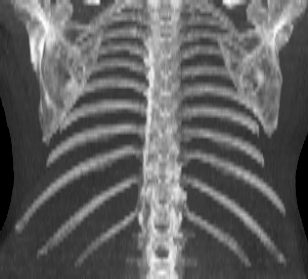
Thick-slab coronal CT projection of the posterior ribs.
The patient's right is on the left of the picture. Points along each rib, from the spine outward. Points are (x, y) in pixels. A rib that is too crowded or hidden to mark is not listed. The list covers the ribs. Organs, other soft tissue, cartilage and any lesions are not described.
Right rib 2: (136, 6) (93, 21)
Right rib 3: (135, 16) (114, 20)
Right rib 4: (134, 30) (113, 32)
Right rib 5: (134, 49) (113, 49)
Right rib 6: (134, 64) (113, 63) (93, 72)
Right rib 7: (134, 83) (113, 82) (93, 86)
Right rib 8: (133, 105) (112, 105) (91, 110)
Right rib 9: (132, 126) (111, 130) (90, 135)
Right rib 10: (132, 150) (111, 156) (90, 164)
Right rib 11: (130, 180) (110, 192) (89, 206)
Right rib 12: (131, 216) (110, 232) (90, 248)
Left rib 2: (193, 9)
Left rib 3: (193, 20) (234, 32)
Left rib 4: (193, 35) (213, 37)
Left rib 5: (193, 51) (213, 49)
Left rib 6: (193, 71) (213, 70)
Left rib 7: (192, 89) (213, 89) (234, 94)
Left rib 8: (192, 111) (212, 112) (233, 116)
Left rib 9: (191, 131) (211, 135) (232, 142)
Left rib 10: (190, 153) (211, 160) (231, 168)
Left rib 11: (189, 180) (210, 191) (231, 205)
Left rib 12: (189, 215) (210, 228) (231, 242)